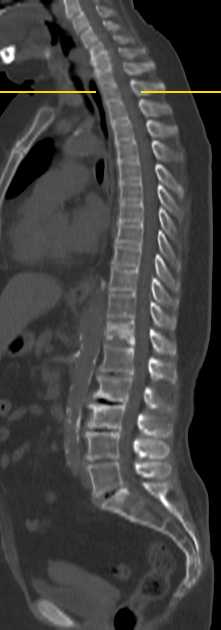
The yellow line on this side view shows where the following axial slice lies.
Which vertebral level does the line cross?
Level: T1.
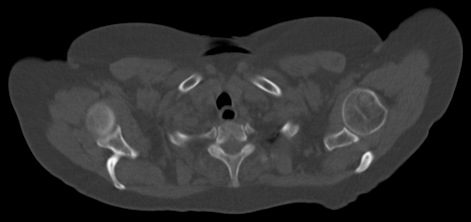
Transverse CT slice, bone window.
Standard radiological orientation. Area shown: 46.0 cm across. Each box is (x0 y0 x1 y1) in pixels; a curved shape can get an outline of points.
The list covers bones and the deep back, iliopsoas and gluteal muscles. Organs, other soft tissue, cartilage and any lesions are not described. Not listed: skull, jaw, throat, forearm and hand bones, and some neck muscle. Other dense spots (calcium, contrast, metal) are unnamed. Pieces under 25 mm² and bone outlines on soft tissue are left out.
On this slice:
T1 vertebra: outline 225,122 243,125 246,134 244,141 233,138 219,144 225,153 237,154 245,145 255,147 238,167 237,187 230,186 227,165 207,150 218,137 218,127
Part of T2: (259 154 266 161)
Left 1st rib: (281 122 299 136)
Right 1st rib: (169 132 189 145) and (198 129 214 138)
Left clavicle: (252 77 283 96)
Right clavicle: (177 75 200 93)
Left humerus: (341 88 386 136)
Right humerus: (86 101 118 139)
Left scapula: (324 126 360 149) and (356 151 374 171)
Right scapula: outline 118,126 125,140 138,150 135,157 122,156 115,165 115,176 123,188 114,185 105,168 111,151 96,142 109,136
Left deep back muscles: (240 159 265 181)
Right deep back muscles: (198 160 226 182)